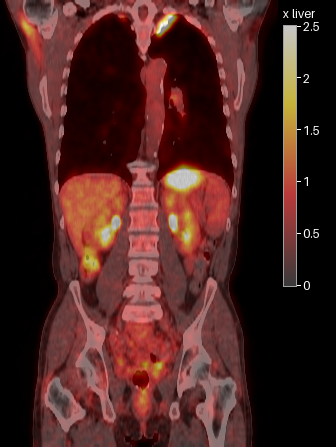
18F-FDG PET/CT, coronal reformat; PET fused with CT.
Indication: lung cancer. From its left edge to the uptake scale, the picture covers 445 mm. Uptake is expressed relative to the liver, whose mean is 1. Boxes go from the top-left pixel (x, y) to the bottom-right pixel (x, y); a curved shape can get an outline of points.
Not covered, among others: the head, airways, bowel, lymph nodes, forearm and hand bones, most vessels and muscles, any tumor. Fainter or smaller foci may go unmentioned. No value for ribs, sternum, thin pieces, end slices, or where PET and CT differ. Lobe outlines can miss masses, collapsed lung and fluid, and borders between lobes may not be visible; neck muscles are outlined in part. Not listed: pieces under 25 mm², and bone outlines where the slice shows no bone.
The plane lies in the back part of the trunk.
| Structure | Location | Uptake |
|---|---|---|
| left kidney | (162, 194) to (199, 252) | mean uptake 1.3 times the liver's |
| right kidney | (84, 200) to (126, 249) | mean uptake 1.4 times the liver's |
| liver | (60, 175) to (120, 255) | here 1.1 times the whole liver's mean |
| left lower lobe | (157, 84) to (232, 187) | mean uptake 0.3 times the liver's |
| right lower lobe | (58, 75) to (144, 187) | mean uptake 0.2 times the liver's |
| left upper lobe | (149, 16) to (221, 102) | mean uptake 0.2 times the liver's |
| right upper lobe | (67, 16) to (142, 99) | mean uptake 0.2 times the liver's |
| pancreas | (194, 200) to (199, 208) | - |
| spleen | (201, 172) to (229, 237) | mean uptake 0.8 times the liver's |
| stomach | (163, 166) to (203, 193) | overlapped by the focus |
| aorta | (146, 59) to (166, 158) | mean uptake 0.7 times the liver's |
| left iliac vein | (162, 319) to (169, 327) | - |
| pulmonary artery | (173, 91) to (183, 108) | - |
| right deep back muscles | (124, 0) to (131, 2) | - |
| left gluteus medius | (210, 291) to (237, 374) | mean uptake 0.3 times the liver's |
| right gluteus medius | (45, 291) to (74, 380) | mean uptake 0.3 times the liver's |
| left gluteus minimus | outline (207, 316) (209, 316) (211, 322) (212, 343) (223, 366) (224, 374) (219, 374) (215, 368) (201, 337) (201, 328) | mean uptake 0.4 times the liver's |
| right gluteus minimus | outline (78, 316) (79, 319) (82, 319) (82, 324) (85, 328) (85, 343) (75, 359) (71, 371) (68, 374) (64, 374) (63, 377) (59, 377) (60, 372) (67, 365) (67, 359) (75, 343) (76, 319) | mean uptake 0.5 times the liver's |
| left psoas | (158, 213) to (184, 312) | mean uptake 0.3 times the liver's |
| left iliopsoas | (179, 294) to (203, 330) | mean uptake 0.3 times the liver's |
| right psoas | (96, 216) to (127, 308) | mean uptake 0.3 times the liver's |
| right iliopsoas | (85, 303) to (105, 324) | mean uptake 0.3 times the liver's |
| left hip bone around the acetabulum | outline (208, 278) (213, 278) (216, 281) (216, 290) (200, 328) (200, 340) (201, 346) (209, 356) (210, 362) (208, 365) (198, 365) (194, 369) (192, 372) (194, 387) (187, 387) (179, 396) (177, 378) (184, 349) (183, 338) (185, 331) (198, 318) (203, 308) | mean uptake 0.4 times the liver's |
| left inferior pubic (ischiopubic) ramus and ischium | (168, 403) to (179, 418) | - |
| right ilium, acetabulum and ischium | outline (71, 281) (77, 281) (83, 312) (91, 322) (99, 325) (104, 331) (101, 355) (107, 372) (107, 396) (115, 416) (113, 421) (107, 421) (106, 418) (103, 418) (99, 394) (89, 387) (86, 380) (88, 377) (87, 372) (76, 365) (78, 356) (86, 346) (87, 331) (85, 322) (72, 296) (72, 291) (69, 290) | mean uptake 0.4 times the liver's |
| sacrum | (123, 303) to (161, 321) | mean uptake 0.7 times the liver's |
| left clavicle | (190, 0) to (197, 5) | - |
| right clavicle | (76, 0) to (88, 8) | - |
| left femur | (190, 359) to (235, 446) | mean uptake 0.2 times the liver's |
| right femur | (45, 378) to (84, 430) and (76, 366) to (90, 383) | mean uptake 0.2 times the liver's |
| left humerus | (225, 0) to (254, 18) | mean uptake 0.2 times the liver's |
| right humerus | (23, 0) to (53, 27) | mean uptake 0.1 times the liver's |
| left scapula | (234, 59) to (244, 108) and (223, 6) to (242, 30) and (205, 0) to (213, 5) | mean uptake 0.4 times the liver's |
| right scapula | (38, 9) to (58, 40) and (40, 75) to (50, 115) and (63, 3) to (75, 15) | mean uptake 0.5 times the liver's |
| vertebrae (parts of 11 levels) | (132, 0) to (155, 8) and outline (120, 3) (128, 6) (129, 9) (137, 9) (137, 18) (140, 22) (147, 18) (149, 9) (156, 9) (151, 19) (153, 22) (152, 27) (149, 27) (148, 24) (137, 24) (135, 27) (133, 24) (135, 19) (128, 12) (122, 12) and (135, 28) to (151, 43) and (138, 44) to (148, 52) and (131, 163) to (143, 165) and (131, 169) to (150, 183) and (130, 188) to (156, 205) and (128, 209) to (158, 230) and (128, 234) to (158, 255) and (129, 259) to (157, 280) and (123, 284) to (159, 302) | mean uptake 0.8 times the liver's |
| right ribs | (93, 6) to (119, 21) and (75, 34) to (81, 43) and (67, 53) to (72, 62) and (63, 69) to (68, 77) and (61, 84) to (66, 96) and (61, 106) to (66, 115) and (59, 125) to (63, 137) and (56, 150) to (59, 165) and (55, 181) to (58, 193) and (60, 216) to (63, 227) | - |
| left ribs | (164, 6) to (173, 12) and (187, 16) to (199, 27) and (208, 38) to (214, 46) and (216, 53) to (221, 62) and (219, 69) to (224, 77) and (222, 88) to (227, 96) and (223, 106) to (228, 115) and (227, 128) to (231, 140) and (232, 153) to (236, 168) and (233, 188) to (235, 196) and (227, 219) to (229, 230) | - |
On PET there is increased uptake at (169, 216) to (176, 230) and (184, 231) to (189, 240), in or next to the left kidney (highest among them: peak above 2.5 times the liver's mean, the top of the scale). On PET there is increased uptake at (101, 216) to (119, 243), in or next to the right kidney (peak above 2.5 times the liver's mean, the top of the scale).
Focal uptake over the stomach, at (167, 169) to (198, 190): peak above 2.5 times the liver's mean, the top of the scale. A focus of increased uptake lies in the chest, left of the midline, next to the left upper lobe and a left rib, at (156, 13) to (176, 37); peak above 2.5 times the liver's mean, the top of the scale. A focus of increased uptake lies in the right arm or shoulder, at (23, 22) to (32, 33); peak uptake 1.7 times the liver's mean.
Further areas of uptake in the abdomen or pelvis: (87, 259) to (96, 265); peak uptake 2.1 times the liver's mean.